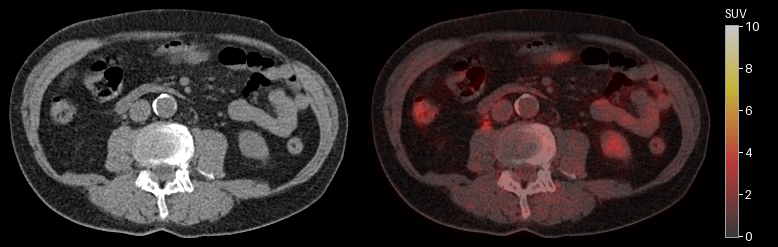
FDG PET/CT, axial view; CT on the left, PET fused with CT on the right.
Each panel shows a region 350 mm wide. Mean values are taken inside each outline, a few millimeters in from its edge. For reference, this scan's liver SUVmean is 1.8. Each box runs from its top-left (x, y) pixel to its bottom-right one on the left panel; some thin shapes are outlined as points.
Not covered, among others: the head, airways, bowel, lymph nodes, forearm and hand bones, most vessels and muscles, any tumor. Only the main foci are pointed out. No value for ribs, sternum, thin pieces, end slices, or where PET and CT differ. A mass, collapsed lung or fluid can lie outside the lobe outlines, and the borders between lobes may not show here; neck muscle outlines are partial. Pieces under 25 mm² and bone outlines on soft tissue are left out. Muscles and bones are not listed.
The slice passes through the abdomen.
On this slice:
Left kidney: (239, 131) to (268, 159); SUVmean about 2.6, above the liver
Aorta: (153, 94) to (177, 116); SUVmean about 1.3, below the liver
Inferior vena cava: (130, 99) to (151, 121); SUVmean about 1.3, below the liver